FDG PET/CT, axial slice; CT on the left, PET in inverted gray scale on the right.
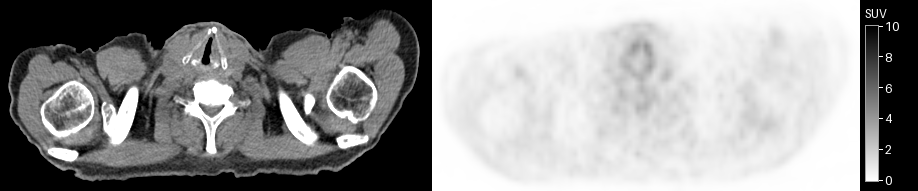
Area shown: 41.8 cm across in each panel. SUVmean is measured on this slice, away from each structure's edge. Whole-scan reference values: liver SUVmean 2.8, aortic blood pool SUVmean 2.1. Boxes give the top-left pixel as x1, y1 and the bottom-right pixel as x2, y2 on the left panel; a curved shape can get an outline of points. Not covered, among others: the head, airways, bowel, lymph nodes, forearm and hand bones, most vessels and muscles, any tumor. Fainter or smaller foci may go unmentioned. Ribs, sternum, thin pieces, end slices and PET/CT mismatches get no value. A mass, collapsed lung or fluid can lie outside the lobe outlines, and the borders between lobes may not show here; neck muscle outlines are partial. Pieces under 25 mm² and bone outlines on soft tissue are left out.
Lower neck.
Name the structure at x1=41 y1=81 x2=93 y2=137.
Right humerus, SUVmean about 0.6.
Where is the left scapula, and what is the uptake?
At x1=337 y1=133 x2=367 y2=148 and x1=304 y1=95 x2=313 y2=114; SUVmean about 0.8.
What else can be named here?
Right scapula: x1=102 y1=105 x2=117 y2=137 and x1=49 y1=147 x2=76 y2=160; SUVmean about 1.0
Right clavicle: x1=107 y1=86 x2=137 y2=145; SUVmean about 0.7
Right deep back muscles (part): x1=171 y1=117 x2=202 y2=147; SUVmean about 1.2
Cervical vertebrae (parts of two levels): x1=195 y1=80 x2=227 y2=98 and outline 194,87 209,99 221,96 228,87 231,93 227,101 231,104 248,100 248,104 238,106 214,128 214,152 206,149 208,133 203,120 188,112 184,104 175,101 175,97 181,97 194,102; SUVmean about 1.5
Left clavicle: x1=279 y1=91 x2=317 y2=144; SUVmean about 1.0
Left humerus: x1=326 y1=66 x2=376 y2=122; SUVmean about 0.9
Left deep back muscles (part): x1=217 y1=119 x2=244 y2=149; SUVmean about 1.2